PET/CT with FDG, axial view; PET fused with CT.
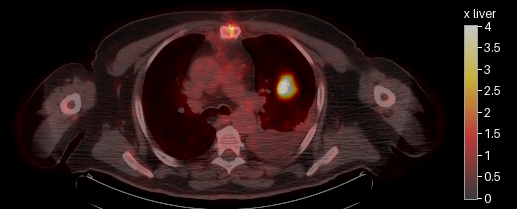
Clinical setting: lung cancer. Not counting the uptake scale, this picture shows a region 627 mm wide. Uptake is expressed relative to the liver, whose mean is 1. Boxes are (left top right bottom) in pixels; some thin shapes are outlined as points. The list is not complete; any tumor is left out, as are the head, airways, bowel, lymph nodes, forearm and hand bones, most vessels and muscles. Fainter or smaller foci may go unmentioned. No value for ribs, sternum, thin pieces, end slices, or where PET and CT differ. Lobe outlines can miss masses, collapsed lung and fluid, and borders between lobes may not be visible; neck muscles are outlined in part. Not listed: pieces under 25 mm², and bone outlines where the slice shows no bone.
The slice passes through the chest.
Right lower lobe (158 123 213 159): mean uptake 0.3 times the liver's. Left upper lobe, (245 35 314 117), mean uptake 0.3 times the liver's. The right upper lobe is at (142 35 202 140), mean uptake 0.3 times the liver's. Aorta (190 58 222 87) and (232 107 255 133): mean uptake 0.7 times the liver's. The pulmonary artery is at (224 72 257 105). Left deep back muscles (233 165 259 180): mean uptake 0.4 times the liver's. Right deep back muscles (196 165 225 180): mean uptake 0.3 times the liver's. The left humerus is at (374 86 394 106), mean uptake 0.4 times the liver's. Right humerus (61 93 80 113): mean uptake 0.5 times the liver's. Left scapula at outline 333,146 337,149 335,155 329,161 321,163 313,172 308,174 307,172 316,161. The right scapula is at outline 125,151 128,151 133,158 149,170 152,175 149,176 132,167 123,157. The sternum is at (220 25 240 38). The vertebrae (parts of two levels) are at (226 127 234 130) and (217 129 240 154) and (212 158 244 172). The right ribs are at (147 40 169 66) and (136 100 145 134) and outline 153,149 174,159 178,165 173,166 165,163 156,155. The left ribs are at (291 40 312 64) and (317 85 323 111) and (299 127 315 153).
Focal uptake in the left lung field, in or next to the left upper lobe, at (275 73 298 99): peak above 4 times the liver's mean, the top of the scale. A focus of increased uptake lies at the edge of the sternum, at (228 23 235 34); peak uptake 2.5 times the liver's mean.